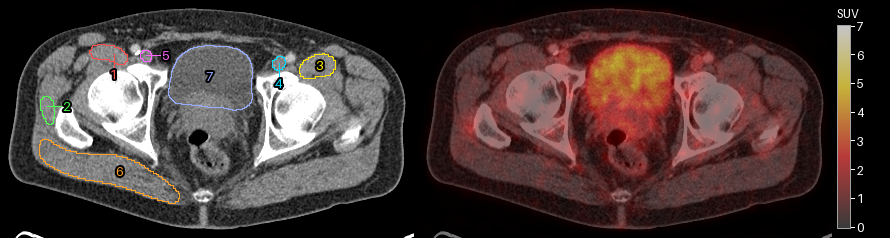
FDG PET/CT, axial view; left: CT; right: fused PET/CT.
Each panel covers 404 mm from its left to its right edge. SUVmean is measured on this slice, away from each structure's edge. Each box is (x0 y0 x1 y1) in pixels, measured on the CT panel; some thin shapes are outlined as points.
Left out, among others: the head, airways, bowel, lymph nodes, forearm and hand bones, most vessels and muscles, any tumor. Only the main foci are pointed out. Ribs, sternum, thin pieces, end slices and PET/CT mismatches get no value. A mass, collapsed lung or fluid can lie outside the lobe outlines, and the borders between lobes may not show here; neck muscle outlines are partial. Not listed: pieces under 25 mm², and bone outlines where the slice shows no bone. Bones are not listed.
Pelvic level.
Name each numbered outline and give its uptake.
1: right iliopsoas, SUVmean 0.8
2: right gluteus medius
3: left iliopsoas, SUVmean 0.8
4: left external iliac or femoral vein
5: right external iliac or femoral vein
6: right gluteus maximus, SUVmean 0.6
7: urinary bladder, peak SUV 4.9 in this picture
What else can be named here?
Left external iliac or femoral artery: (285 53 295 63)
Right external iliac or femoral artery: (131 44 139 55)
Left gluteus maximus: (226 148 375 207); SUVmean 0.6
On PET there is increased uptake at (191 53 205 71), (214 55 222 62) and (214 64 240 88), in or next to the urinary bladder (highest among them: peak SUV 4.9 in this picture).